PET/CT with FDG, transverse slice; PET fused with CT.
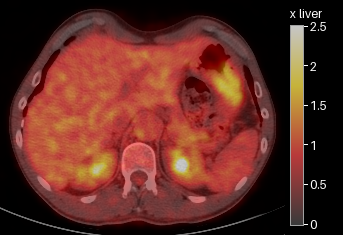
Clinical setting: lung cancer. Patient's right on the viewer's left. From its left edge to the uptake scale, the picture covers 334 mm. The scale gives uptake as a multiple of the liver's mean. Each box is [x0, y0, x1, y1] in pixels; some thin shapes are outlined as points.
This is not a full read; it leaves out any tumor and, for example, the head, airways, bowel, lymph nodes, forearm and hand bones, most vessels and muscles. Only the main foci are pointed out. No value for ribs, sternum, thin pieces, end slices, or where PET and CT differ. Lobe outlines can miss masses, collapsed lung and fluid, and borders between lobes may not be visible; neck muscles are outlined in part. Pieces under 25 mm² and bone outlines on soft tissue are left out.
Level of the lung bases and upper abdomen.
Right adrenal gland: [109, 133, 120, 145]. Left kidney, [164, 147, 202, 187], mean uptake 1.7 times the liver's. Right kidney, [72, 158, 99, 189], mean uptake 1.4 times the liver's. The liver is at [24, 33, 212, 189], mean uptake on this slice 1.1 times the whole liver's mean. Left lower lobe: [245, 68, 258, 110]. Right lower lobe: [29, 51, 57, 99]. Pancreas, [170, 106, 193, 140], mean uptake 1.1 times the liver's. The spleen is at [203, 129, 257, 191], mean uptake 0.9 times the liver's. Stomach, [190, 42, 239, 119] and [188, 129, 206, 142], mean uptake 1.1 times the liver's. The aorta is at [134, 115, 162, 140], mean uptake 1.0 times the liver's. Inferior vena cava: [112, 115, 129, 131]. Left deep back muscles [145, 189, 206, 215]: mean uptake 0.4 times the liver's. The right deep back muscles are at [70, 190, 134, 215], mean uptake 0.5 times the liver's. The vertebra is at [121, 143, 156, 197], mean uptake 0.8 times the liver's. Right ribs at [32, 72, 39, 86] and [18, 97, 25, 109] and [16, 131, 21, 147] and [38, 177, 49, 190] and [80, 196, 95, 202]. Left ribs at [254, 82, 261, 97] and [262, 109, 268, 118] and [261, 139, 266, 152] and [235, 178, 245, 190] and [189, 196, 205, 202].
Increased uptake in or close to the left kidney lies at [175, 158, 187, 172]; peak over 2.5 x liver, where the scale ends. On PET there is increased uptake at [93, 165, 102, 173], in or next to the right kidney (peak uptake 2.3 times the liver's mean).